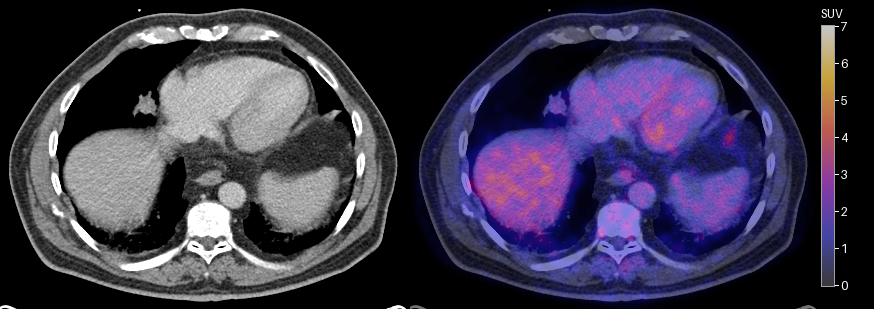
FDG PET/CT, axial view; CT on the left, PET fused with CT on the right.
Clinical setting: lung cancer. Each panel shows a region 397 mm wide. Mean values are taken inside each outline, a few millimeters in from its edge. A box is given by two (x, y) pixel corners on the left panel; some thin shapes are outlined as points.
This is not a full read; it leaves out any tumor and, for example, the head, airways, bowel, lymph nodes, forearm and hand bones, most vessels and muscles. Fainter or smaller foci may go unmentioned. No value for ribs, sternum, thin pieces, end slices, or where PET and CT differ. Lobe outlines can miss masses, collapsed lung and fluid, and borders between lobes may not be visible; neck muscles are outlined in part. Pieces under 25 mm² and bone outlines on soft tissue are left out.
Lower chest and upper abdomen.
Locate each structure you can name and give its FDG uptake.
[{"structure": "liver", "location": "(65, 132)-(159, 224)", "uptake": "mean SUV 3.0"}, {"structure": "lower lobe of the left lung", "location": "outline (346, 199) (332, 230) (321, 241) (293, 255) (269, 255) (246, 238) (243, 220) (249, 215) (252, 203) (261, 208) (262, 216) (274, 228) (301, 234) (327, 225)", "uptake": "mean SUV 1.0, well below the liver"}, {"structure": "lower lobe of the right lung", "location": "outline (179, 159) (182, 159) (185, 172) (181, 196) (187, 204) (170, 238) (155, 250) (139, 256) (123, 255) (92, 238) (80, 224) (79, 214) (91, 225) (109, 231) (130, 231) (141, 225) (159, 193) (166, 165)", "uptake": "mean SUV 0.9, well below the liver"}, {"structure": "middle lobe of the right lung", "location": "outline (188, 40) (196, 40) (198, 44) (158, 80) (156, 98) (151, 97) (150, 89) (144, 95) (137, 95) (132, 115) (134, 117) (138, 112) (150, 114) (155, 119) (153, 124) (92, 131) (75, 142) (65, 152) (64, 158) (59, 159) (57, 146) (66, 114) (75, 97) (95, 75) (132, 49) (141, 51) (148, 46)", "uptake": "mean SUV 0.3, well below the liver"}, {"structure": "upper lobe of the left lung", "location": "outline (285, 51) (298, 55) (332, 88) (350, 125) (336, 118) (338, 110) (320, 111) (311, 75)"}, {"structure": "spleen", "location": "(260, 168)-(335, 224)", "uptake": "mean SUV 1.9, below the liver"}, {"structure": "heart muscle", "location": "outline (283, 69) (292, 69) (304, 77) (308, 86) (307, 107) (284, 139) (265, 150) (243, 150) (226, 133) (223, 116) (252, 86)", "uptake": "mean SUV 2.4, below the liver"}, {"structure": "right atrium", "location": "(160, 75)-(213, 141)", "uptake": "mean SUV 2.1, below the liver"}, {"structure": "left ventricle", "location": "(236, 77)-(301, 139)", "uptake": "mean SUV 2.3, below the liver"}, {"structure": "right ventricle", "location": "(185, 55)-(284, 118)", "uptake": "mean SUV 1.9, below the liver"}, {"structure": "aorta", "location": "(219, 182)-(245, 208)", "uptake": "mean SUV 2.0, below the liver"}, {"structure": "left paraspinal muscles", "location": "(212, 256)-(264, 281)", "uptake": "mean SUV 1.2"}, {"structure": "right paraspinal muscles", "location": "(152, 256)-(202, 279)", "uptake": "mean SUV 1.2"}, {"structure": "right scapula", "location": "(53, 207)-(62, 215)"}, {"structure": "vertebrae (parts of two levels)", "location": "(188, 203)-(228, 236) and (189, 242)-(201, 247) and (217, 242)-(227, 245) and (188, 245)-(230, 262)"}, {"structure": "right ribs", "location": "(60, 86)-(78, 113) and (49, 132)-(56, 156) and (52, 174)-(61, 195) and (72, 220)-(98, 250) and outline (188, 234) (187, 242) (165, 261) (135, 270) (123, 267) (147, 262) (179, 247)"}, {"structure": "left ribs", "location": "(309, 59)-(336, 88) and (353, 112)-(361, 135) and (357, 154)-(364, 176) and (334, 202)-(353, 233) and (226, 233)-(261, 264)"}]